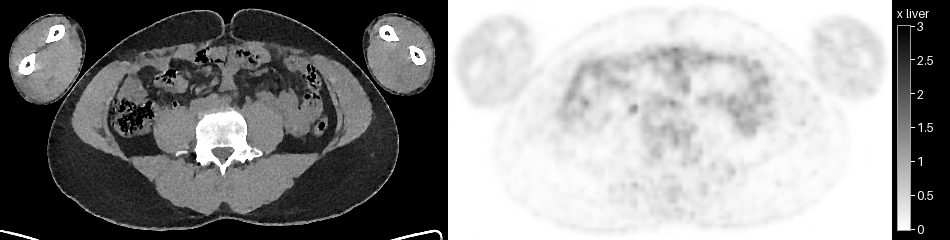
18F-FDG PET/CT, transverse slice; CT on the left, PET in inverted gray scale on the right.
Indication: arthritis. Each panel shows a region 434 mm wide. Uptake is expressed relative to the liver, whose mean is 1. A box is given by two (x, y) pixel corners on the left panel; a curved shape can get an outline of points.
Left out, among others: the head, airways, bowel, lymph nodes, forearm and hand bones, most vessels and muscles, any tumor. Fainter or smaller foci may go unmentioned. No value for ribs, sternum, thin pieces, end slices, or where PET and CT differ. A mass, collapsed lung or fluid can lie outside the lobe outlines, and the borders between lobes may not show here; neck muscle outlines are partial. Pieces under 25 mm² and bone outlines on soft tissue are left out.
The slice passes through the abdomen.
Anatomy and uptake:
Left common iliac artery: (221, 95)-(231, 105)
Right common iliac artery: (207, 93)-(220, 102)
Left deep back muscles: (229, 160)-(289, 208); mean uptake 0.3 times the liver's
Right deep back muscles: (156, 161)-(220, 209); mean uptake 0.3 times the liver's
Left psoas: (244, 103)-(280, 149); mean uptake 0.2 times the liver's
Right psoas: (155, 109)-(195, 149); mean uptake 0.2 times the liver's
Vertebra: (174, 109)-(259, 177); mean uptake 0.6 times the liver's